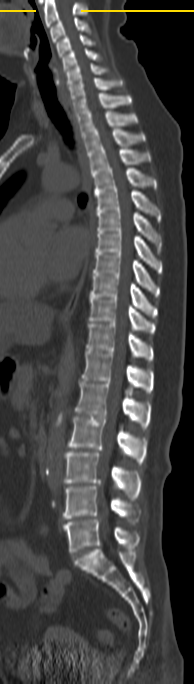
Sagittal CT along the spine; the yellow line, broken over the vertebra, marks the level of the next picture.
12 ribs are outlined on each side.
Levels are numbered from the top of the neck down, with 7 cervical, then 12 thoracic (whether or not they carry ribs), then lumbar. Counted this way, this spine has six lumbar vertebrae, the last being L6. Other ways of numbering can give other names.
The line runs through the body of C2.
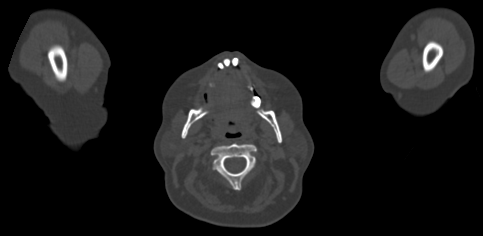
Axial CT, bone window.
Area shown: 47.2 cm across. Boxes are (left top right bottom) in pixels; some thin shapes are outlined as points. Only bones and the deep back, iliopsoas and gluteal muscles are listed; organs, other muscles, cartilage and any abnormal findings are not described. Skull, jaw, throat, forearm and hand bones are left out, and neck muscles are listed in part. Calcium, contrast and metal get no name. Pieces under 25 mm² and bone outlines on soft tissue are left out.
| Structure | Location |
|---|---|
| C2 vertebra | (211 143 256 190) |
| left humerus | (422 40 443 72) |
| right humerus | (48 44 67 82) |